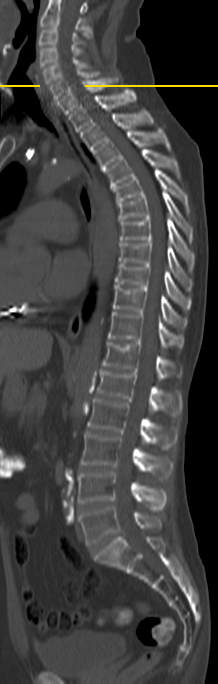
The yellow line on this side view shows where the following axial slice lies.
The slice is at C6.
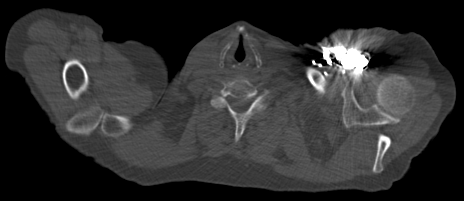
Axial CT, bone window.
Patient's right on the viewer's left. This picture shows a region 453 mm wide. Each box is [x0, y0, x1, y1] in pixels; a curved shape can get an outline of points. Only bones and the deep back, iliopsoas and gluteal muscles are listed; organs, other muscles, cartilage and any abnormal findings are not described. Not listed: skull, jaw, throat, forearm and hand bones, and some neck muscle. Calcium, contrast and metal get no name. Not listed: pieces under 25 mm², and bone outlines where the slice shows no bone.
The C6 vertebra is at [211, 80, 257, 107]. The part of C7 is at outline 264,92 268,92 270,97 267,107 251,115 243,125 240,138 235,142 237,125 226,103 232,111 242,114. Left clavicle at [306, 68, 329, 96]. The right clavicle is at [101, 113, 132, 135]. The left humerus is at [373, 74, 415, 116]. The right humerus is at [63, 57, 88, 102]. The left scapula is at outline 361,73 353,89 356,102 363,108 376,103 387,113 402,117 382,129 390,139 390,145 382,157 379,172 373,171 376,130 347,126 343,119 342,91 351,75 and [371, 76, 376, 82]. Right scapula: [67, 104, 103, 135]. The left deep back muscles are at [246, 120, 277, 158]. Right deep back muscles: [200, 115, 228, 148].